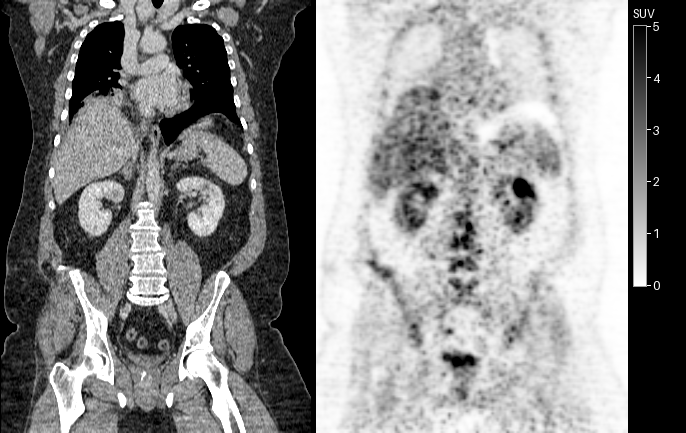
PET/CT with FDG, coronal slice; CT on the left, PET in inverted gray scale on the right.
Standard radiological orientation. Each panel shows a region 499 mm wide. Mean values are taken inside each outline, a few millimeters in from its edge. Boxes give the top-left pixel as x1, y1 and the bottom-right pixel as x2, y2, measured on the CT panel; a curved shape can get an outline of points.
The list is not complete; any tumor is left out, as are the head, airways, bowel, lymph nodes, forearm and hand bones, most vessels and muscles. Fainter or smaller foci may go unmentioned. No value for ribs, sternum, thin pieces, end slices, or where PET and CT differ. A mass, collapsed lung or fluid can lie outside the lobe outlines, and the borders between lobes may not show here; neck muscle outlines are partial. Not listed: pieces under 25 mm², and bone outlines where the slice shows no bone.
The plane lies in the middle of the trunk.
[{"structure": "left adrenal gland", "location": "x1=171 y1=161 x2=185 y2=168"}, {"structure": "right adrenal gland", "location": "x1=117 y1=163 x2=130 y2=179"}, {"structure": "urinary bladder", "location": "x1=129 y1=354 x2=161 y2=365", "uptake": "peak above SUV 5, the top of the scale"}, {"structure": "left kidney", "location": "x1=175 y1=176 x2=223 y2=235", "uptake": "SUVmean 4.2"}, {"structure": "right kidney", "location": "x1=77 y1=180 x2=123 y2=235", "uptake": "SUVmean 3.4"}, {"structure": "liver", "location": "x1=53 y1=122 x2=135 y2=203", "uptake": "SUVmean 2.8"}, {"structure": "left lower lobe", "location": "outline 212,94 232,99 234,113 240,125 230,121 224,113 213,111 197,117 192,123 182,128 173,140 167,143 160,128 160,122 162,120 170,120 174,116 187,111 194,103", "uptake": "SUVmean 0.3"}, {"structure": "right middle lobe", "location": "outline 83,79 115,81 115,85 102,85 92,89 80,96 73,110 69,110 72,82 82,81", "uptake": "SUVmean 0.8"}, {"structure": "left upper lobe", "location": "x1=171 y1=24 x2=232 y2=102", "uptake": "SUVmean 0.6"}, {"structure": "right upper lobe", "location": "x1=73 y1=21 x2=123 y2=81", "uptake": "SUVmean 0.7"}, {"structure": "spleen", "location": "x1=183 y1=129 x2=246 y2=185", "uptake": "SUVmean 1.9"}, {"structure": "stomach", "location": "x1=168 y1=142 x2=196 y2=160", "uptake": "SUVmean 2.0; in or next to it: peak SUV 4.5 in this picture"}, {"structure": "left thyroid lobe", "location": "x1=157 y1=0 x2=178 y2=18", "uptake": "SUVmean 1.1"}, {"structure": "right thyroid lobe", "location": "x1=136 y1=0 x2=154 y2=18", "uptake": "SUVmean 1.7"}, {"structure": "myocardium", "location": "x1=173 y1=86 x2=189 y2=110", "uptake": "SUVmean 1.2"}, {"structure": "left atrium", "location": "x1=134 y1=73 x2=177 y2=108", "uptake": "SUVmean 1.6"}, {"structure": "aorta", "location": "x1=146 y1=141 x2=160 y2=200 and x1=141 y1=34 x2=166 y2=53", "uptake": "SUVmean 2.0"}, {"structure": "left iliac vein", "location": "x1=164 y1=302 x2=175 y2=320"}, {"structure": "inferior vena cava", "location": "x1=140 y1=105 x2=151 y2=115 and x1=132 y1=152 x2=135 y2=158"}, {"structure": "pulmonary artery", "location": "x1=136 y1=54 x2=168 y2=74", "uptake": "SUVmean 1.8"}, {"structure": "left gluteus medius", "location": "x1=223 y1=283 x2=252 y2=355", "uptake": "SUVmean 1.4"}, {"structure": "right gluteus medius", "location": "x1=39 y1=279 x2=74 y2=366", "uptake": "SUVmean 0.9"}, {"structure": "left gluteus minimus", "location": "x1=212 y1=304 x2=229 y2=357", "uptake": "SUVmean 1.1"}, {"structure": "right gluteus minimus", "location": "outline 77,306 81,307 86,324 84,346 81,353 67,361 62,361 73,350 77,338 77,326 79,325", "uptake": "SUVmean 1.0"}, {"structure": "left iliopsoas", "location": "x1=162 y1=227 x2=213 y2=321", "uptake": "SUVmean 1.0"}, {"structure": "right iliopsoas", "location": "x1=82 y1=221 x2=128 y2=314", "uptake": "SUVmean 1.1"}, {"structure": "left ilium and acetabulum", "location": "outline 221,270 228,276 229,282 221,294 210,326 209,344 211,350 207,353 193,355 183,366 191,376 185,376 180,380 180,358 182,357 186,340 187,328 210,305 215,291 216,277", "uptake": "SUVmean 1.8"}, {"structure": "left inferior pubic (ischiopubic) ramus and ischium", "location": "x1=166 y1=392 x2=172 y2=406"}, {"structure": "right ilium and acetabulum", "location": "outline 75,268 82,281 83,291 87,299 102,313 106,321 104,338 111,356 112,383 97,376 97,371 101,365 99,360 94,355 88,355 83,351 87,336 85,315 68,275 69,270 74,270", "uptake": "SUVmean 1.9"}, {"structure": "right inferior pubic (ischiopubic) ramus and ischium", "location": "x1=118 y1=394 x2=125 y2=406"}, {"structure": "sacrum", "location": "x1=128 y1=294 x2=165 y2=305", "uptake": "SUVmean 2.3"}, {"structure": "left clavicle", "location": "x1=193 y1=0 x2=208 y2=8", "uptake": "SUVmean 1.0"}, {"structure": "right clavicle", "location": "x1=100 y1=0 x2=113 y2=8", "uptake": "SUVmean 0.9"}, {"structure": "left femur", "location": "x1=186 y1=351 x2=245 y2=432", "uptake": "SUVmean 1.1"}, {"structure": "right femur", "location": "x1=49 y1=352 x2=102 y2=432", "uptake": "SUVmean 1.2"}, {"structure": "vertebrae (parts of four levels)", "location": "x1=131 y1=210 x2=158 y2=228 and x1=131 y1=232 x2=159 y2=250 and x1=132 y1=253 x2=165 y2=273 and x1=129 y1=276 x2=167 y2=293", "uptake": "SUVmean 3.3"}, {"structure": "right ribs", "location": "x1=110 y1=15 x2=121 y2=20 and x1=89 y1=21 x2=96 y2=27 and x1=80 y1=30 x2=86 y2=36 and x1=75 y1=41 x2=81 y2=48 and x1=71 y1=54 x2=76 y2=63 and x1=68 y1=71 x2=73 y2=80 and x1=65 y1=88 x2=70 y2=98 and x1=61 y1=111 x2=67 y2=119 and x1=54 y1=135 x2=59 y2=145 and x1=49 y1=167 x2=53 y2=175 and x1=49 y1=201 x2=53 y2=207"}, {"structure": "left ribs", "location": "x1=188 y1=17 x2=199 y2=23 and x1=212 y1=24 x2=218 y2=29 and x1=222 y1=34 x2=229 y2=40 and x1=226 y1=47 x2=231 y2=53 and x1=228 y1=60 x2=234 y2=68 and x1=230 y1=77 x2=235 y2=85 and x1=233 y1=96 x2=239 y2=106 and x1=240 y1=118 x2=246 y2=128 and x1=247 y1=142 x2=251 y2=153 and x1=251 y1=178 x2=254 y2=186"}]
Increased uptake in or close to the left kidney lies at x1=197 y1=178 x2=217 y2=198 and x1=199 y1=212 x2=206 y2=222; highest among them: peak above SUV 5, the top of the scale. On PET there is increased uptake at x1=93 y1=217 x2=97 y2=222, x1=97 y1=184 x2=117 y2=198 and x1=99 y1=223 x2=101 y2=226, in or next to the right kidney (highest among them: peak above SUV 5, the top of the scale).
A focus of increased uptake lies in the chest, right of the midline, at x1=114 y1=92 x2=121 y2=98; peak SUV 4.3 in this picture.